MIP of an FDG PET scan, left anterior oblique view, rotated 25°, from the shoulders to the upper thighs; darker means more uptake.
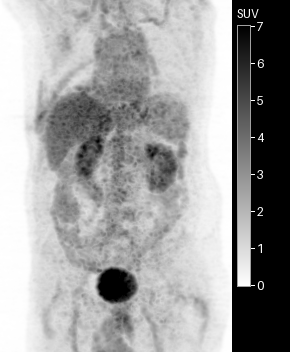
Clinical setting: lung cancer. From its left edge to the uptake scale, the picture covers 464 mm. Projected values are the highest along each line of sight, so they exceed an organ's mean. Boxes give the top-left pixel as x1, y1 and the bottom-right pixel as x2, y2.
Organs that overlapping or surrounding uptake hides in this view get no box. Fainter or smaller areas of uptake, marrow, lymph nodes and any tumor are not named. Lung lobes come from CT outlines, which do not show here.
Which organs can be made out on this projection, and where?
From top to bottom:
Liver: x1=43 y1=91 x2=135 y2=173; projected value about SUV 4.2
Spleen: x1=141 y1=99 x2=192 y2=146; projected value about SUV 2.8
Right kidney: x1=70 y1=133 x2=107 y2=188; peak above SUV 7, the top of the scale
Left kidney: x1=140 y1=140 x2=180 y2=197; peak SUV 6.9 in this picture
Urinary bladder: x1=95 y1=267 x2=137 y2=305; peak above SUV 7, the top of the scale